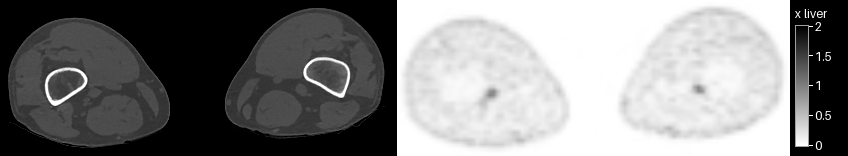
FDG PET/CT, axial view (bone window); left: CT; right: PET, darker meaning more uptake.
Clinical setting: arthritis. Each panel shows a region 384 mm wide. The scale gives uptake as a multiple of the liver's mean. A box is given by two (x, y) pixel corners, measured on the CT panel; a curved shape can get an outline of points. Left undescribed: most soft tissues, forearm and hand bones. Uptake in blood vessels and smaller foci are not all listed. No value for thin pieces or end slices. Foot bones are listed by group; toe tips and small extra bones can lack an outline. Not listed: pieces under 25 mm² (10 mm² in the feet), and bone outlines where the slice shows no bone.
Thigh level.
Left femur (303, 55)-(351, 97): about 0.1 x liver. Right femur, (45, 66)-(87, 105), about 0.1 x liver.